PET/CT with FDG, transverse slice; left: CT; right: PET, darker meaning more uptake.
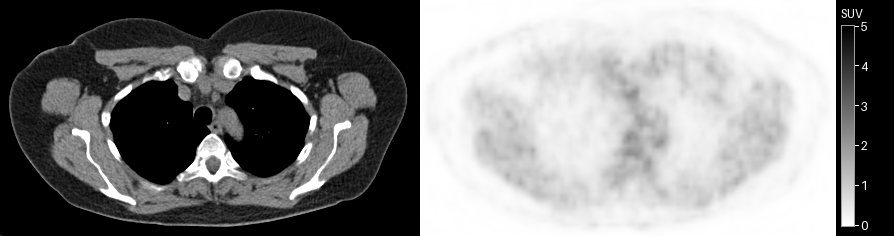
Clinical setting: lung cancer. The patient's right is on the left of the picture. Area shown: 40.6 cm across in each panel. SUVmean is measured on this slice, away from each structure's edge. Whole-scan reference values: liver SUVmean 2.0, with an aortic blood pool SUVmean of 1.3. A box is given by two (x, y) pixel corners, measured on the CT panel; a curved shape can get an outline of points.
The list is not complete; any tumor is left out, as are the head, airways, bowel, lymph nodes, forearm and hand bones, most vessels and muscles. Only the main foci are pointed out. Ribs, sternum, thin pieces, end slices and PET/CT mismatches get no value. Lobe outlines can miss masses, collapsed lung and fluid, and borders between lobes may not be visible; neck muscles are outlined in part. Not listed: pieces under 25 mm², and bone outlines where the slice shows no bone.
The slice passes through the chest.
Left upper lobe (225, 78)-(308, 175): SUVmean about 0.4, well below the liver. Right upper lobe (110, 81)-(207, 181): SUVmean about 0.4, well below the liver. Left deep back muscles (218, 178)-(247, 197): SUVmean about 0.9. Right deep back muscles (179, 178)-(209, 198): SUVmean about 0.9. Left clavicle (221, 58)-(242, 77): SUVmean about 1.3. Right clavicle, (177, 61)-(199, 80), SUVmean about 1.4. Left scapula: outline (343, 121) (348, 121) (350, 125) (340, 130) (336, 136) (335, 151) (320, 174) (323, 182) (291, 198) (292, 191) (307, 182) (326, 161) (333, 148) (334, 126). Right scapula: outline (75, 128) (89, 133) (91, 158) (111, 184) (121, 194) (131, 197) (134, 203) (110, 196) (101, 190) (105, 185) (104, 180) (87, 157) (85, 141) (73, 134). Sternum at (193, 59)-(202, 70). Vertebrae (parts of two levels) (198, 133)-(224, 155) and (181, 158)-(244, 180): SUVmean about 1.7. Right ribs at (144, 70)-(167, 83) and (115, 85)-(131, 100) and (102, 113)-(109, 126) and (108, 141)-(120, 161) and (187, 156)-(198, 170). Left ribs at (252, 67)-(277, 83) and (292, 87)-(306, 103) and (309, 116)-(315, 131) and (298, 144)-(311, 163) and (227, 153)-(237, 167).